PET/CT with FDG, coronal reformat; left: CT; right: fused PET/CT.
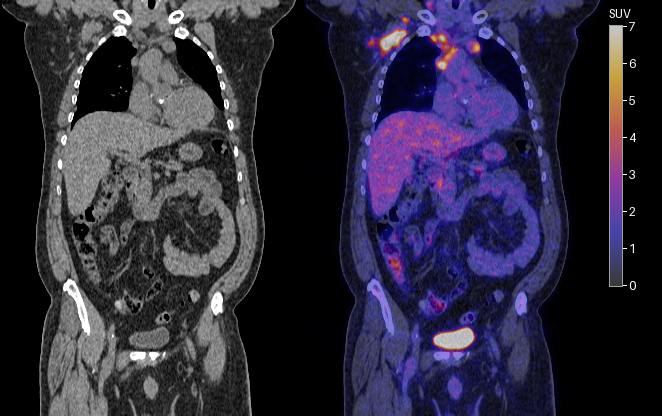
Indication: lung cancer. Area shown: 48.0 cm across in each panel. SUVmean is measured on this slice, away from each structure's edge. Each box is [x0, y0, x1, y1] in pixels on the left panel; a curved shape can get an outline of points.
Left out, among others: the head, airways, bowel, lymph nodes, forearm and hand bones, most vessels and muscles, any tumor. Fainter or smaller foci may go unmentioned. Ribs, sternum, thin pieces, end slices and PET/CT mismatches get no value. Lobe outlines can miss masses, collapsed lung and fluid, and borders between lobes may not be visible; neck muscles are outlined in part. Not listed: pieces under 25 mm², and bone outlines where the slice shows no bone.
The plane lies in the middle of the trunk.
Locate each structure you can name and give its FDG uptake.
[{"structure": "bladder", "location": "[129, 326, 168, 346]", "uptake": "peak above the display maximum of SUV 7"}, {"structure": "liver", "location": "[63, 112, 183, 214]", "uptake": "mean SUV 2.5"}, {"structure": "lower lobe of the right lung", "location": "outline 92,107 107,107 108,109 114,109 116,111 88,111 78,117 71,126 75,112 83,111 84,109 91,109"}, {"structure": "middle lobe of the right lung", "location": "[76, 79, 130, 111]", "uptake": "mean SUV 0.6, well below the liver"}, {"structure": "upper lobe of the left lung", "location": "[174, 37, 223, 110]", "uptake": "mean SUV 0.5, well below the liver"}, {"structure": "upper lobe of the right lung", "location": "[79, 37, 134, 87]", "uptake": "mean SUV 0.5, well below the liver"}, {"structure": "pancreas", "location": "[135, 171, 151, 201] and [164, 159, 182, 170]", "uptake": "mean SUV 2.0, below the liver"}, {"structure": "stomach with its contents", "location": "[178, 142, 202, 160]", "uptake": "mean SUV 2.0, below the liver"}, {"structure": "left lobe of the thyroid", "location": "[151, 11, 157, 20]"}, {"structure": "right lobe of the thyroid", "location": "[144, 11, 150, 20]"}, {"structure": "heart muscle", "location": "outline 183,84 199,86 212,99 213,117 210,123 202,128 178,128 177,126 168,125 163,119 163,107 170,118 183,124 197,124 208,115 207,101 197,91 186,91 180,95 174,93 175,88", "uptake": "mean SUV 1.4, below the liver"}, {"structure": "right atrium", "location": "[130, 84, 158, 117]", "uptake": "mean SUV 1.8, below the liver"}, {"structure": "left ventricle", "location": "[161, 92, 207, 123]", "uptake": "mean SUV 1.7, below the liver"}, {"structure": "aorta", "location": "[140, 51, 165, 95]", "uptake": "mean SUV 1.7, below the liver"}, {"structure": "left external iliac or femoral artery", "location": "[185, 335, 195, 357]"}, {"structure": "right external iliac or femoral artery", "location": "[107, 324, 114, 338]"}, {"structure": "left external iliac or femoral vein", "location": "[184, 349, 186, 355]"}, {"structure": "right external iliac or femoral vein", "location": "[105, 335, 116, 366]"}, {"structure": "portal or splenic vein", "location": "outline 110,152 121,152 122,154 135,157 140,163 146,163 147,168 134,166 121,156 111,155 and [164, 169, 169, 175]", "uptake": "mean SUV 1.9, below the liver"}, {"structure": "pulmonary artery", "location": "[159, 64, 176, 83]", "uptake": "mean SUV 1.7, below the liver"}, {"structure": "right gluteus medius", "location": "[59, 304, 67, 329]"}, {"structure": "right gluteus minimus", "location": "[68, 296, 78, 333]", "uptake": "mean SUV 0.8"}, {"structure": "left iliopsoas muscle", "location": "[197, 300, 215, 344]", "uptake": "mean SUV 0.7"}, {"structure": "right iliopsoas muscle", "location": "[82, 294, 105, 366]", "uptake": "mean SUV 0.7"}, {"structure": "left iliac bone", "location": "[211, 292, 222, 314]", "uptake": "mean SUV 1.8"}, {"structure": "left pubic bone near the pubic tubercle", "location": "[149, 352, 158, 359]"}, {"structure": "right iliac bone", "location": "outline 67,279 74,281 81,296 81,301 85,307 88,334 82,329 82,322 74,298 68,293 67,289 63,288", "uptake": "mean SUV 1.8"}, {"structure": "right pubic bone near the pubic tubercle", "location": "[130, 350, 144, 359]"}, {"structure": "left clavicle", "location": "[168, 9, 182, 23]", "uptake": "mean SUV 0.7"}, {"structure": "right clavicle", "location": "[113, 9, 130, 23]", "uptake": "mean SUV 1.2"}, {"structure": "right ribs", "location": "[112, 26, 125, 36] and [98, 37, 104, 44] and [86, 52, 91, 59] and [77, 66, 83, 72] and [74, 81, 79, 87] and [72, 96, 75, 104] and [68, 112, 72, 121] and [61, 135, 66, 143] and [58, 159, 61, 168] and [56, 186, 60, 194]"}, {"structure": "left ribs", "location": "[177, 28, 187, 38] and [194, 37, 199, 44] and [207, 52, 212, 59] and [216, 66, 221, 72] and [220, 82, 224, 89] and [224, 99, 228, 108] and [227, 120, 232, 130] and [234, 146, 237, 156] and [238, 172, 240, 179]"}]
There is a focus of increased uptake in the chest, right of the midline (peak above the display maximum of SUV 7), at [73, 28, 102, 55]. A focus of increased uptake lies in the chest, right of the midline, next to the aorta and the upper lobe of the right lung, at [126, 34, 151, 68]; peak above the display maximum of SUV 7. Focal uptake in the lower neck or upper chest, right of the midline, at [97, 17, 103, 23]: SUV up to 6.3 here. A focus of increased uptake lies in the chest, left of the midline, next to the upper lobe of the left lung, at [168, 43, 175, 51]; SUV up to 6.1 here. A focus of increased uptake lies at the level of the chest, 13 cm right of the midline, at [64, 41, 70, 46]; SUV up to 4.5 here.